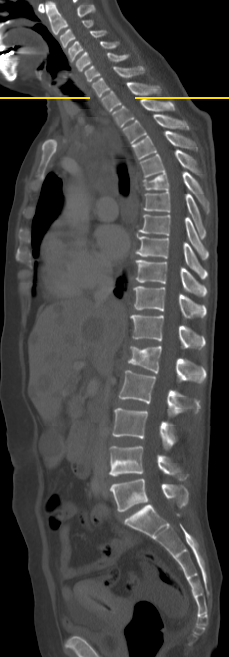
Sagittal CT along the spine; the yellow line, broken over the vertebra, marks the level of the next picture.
The line crosses the T1 vertebral body.
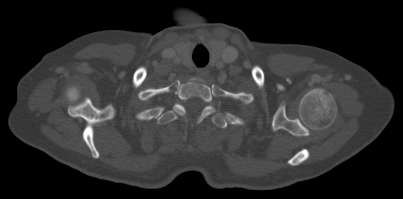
CT, axial slice, bone window.
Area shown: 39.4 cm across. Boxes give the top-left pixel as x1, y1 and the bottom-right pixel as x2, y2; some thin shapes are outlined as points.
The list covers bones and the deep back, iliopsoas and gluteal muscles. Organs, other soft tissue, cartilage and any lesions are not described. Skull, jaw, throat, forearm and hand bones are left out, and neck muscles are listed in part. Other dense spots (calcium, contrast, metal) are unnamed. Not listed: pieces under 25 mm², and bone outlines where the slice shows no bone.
T1 vertebra: x1=178 y1=83 x2=212 y2=102 and x1=198 y1=112 x2=210 y2=121. Part of T2: x1=158 y1=104 x2=184 y2=123 and x1=211 y1=113 x2=226 y2=128 and x1=204 y1=107 x2=212 y2=111. Left 1st rib: x1=212 y1=86 x2=254 y2=103. Left 2nd rib at x1=223 y1=114 x2=245 y2=124. Right 1st rib: x1=138 y1=83 x2=176 y2=100. Right 2nd rib: x1=135 y1=107 x2=164 y2=120. The left clavicle is at x1=252 y1=66 x2=264 y2=91. Right clavicle at x1=133 y1=67 x2=145 y2=90. The left humerus is at x1=298 y1=88 x2=336 y2=131. Right humerus at x1=63 y1=83 x2=84 y2=104. Left scapula: x1=272 y1=103 x2=312 y2=136 and x1=288 y1=148 x2=310 y2=165. Right scapula: outline 85,96 97,107 102,108 111,102 115,108 112,118 94,128 96,158 82,137 86,124 67,111 67,105. The left deep back muscles are at x1=197 y1=124 x2=222 y2=149. The right deep back muscles are at x1=158 y1=122 x2=185 y2=149.